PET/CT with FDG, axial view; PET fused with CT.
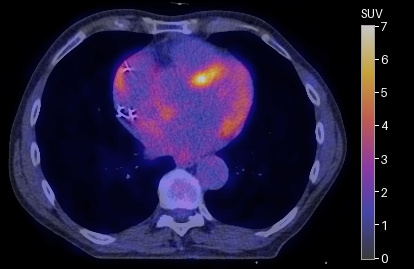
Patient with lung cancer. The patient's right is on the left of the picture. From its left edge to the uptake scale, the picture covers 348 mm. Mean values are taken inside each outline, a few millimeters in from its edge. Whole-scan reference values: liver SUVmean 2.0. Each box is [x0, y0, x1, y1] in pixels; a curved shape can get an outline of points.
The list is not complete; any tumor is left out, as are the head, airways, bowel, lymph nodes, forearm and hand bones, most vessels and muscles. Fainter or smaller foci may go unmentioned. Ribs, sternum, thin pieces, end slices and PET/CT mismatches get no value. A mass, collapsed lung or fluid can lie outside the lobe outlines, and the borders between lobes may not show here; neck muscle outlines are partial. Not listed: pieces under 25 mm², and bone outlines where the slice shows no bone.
The slice passes through the chest.
On this slice:
Left lower lobe: [204, 101, 314, 226]; SUVmean 0.4, well below the liver
Right lower lobe: [40, 129, 174, 232]; SUVmean 0.4, well below the liver
Right middle lobe: [37, 32, 151, 146]; SUVmean 0.3, well below the liver
Left upper lobe: [211, 32, 308, 119]; SUVmean 0.3, well below the liver
Myocardium: outline 220,56 236,56 250,67 254,78 250,114 245,123 230,134 221,127 230,123 240,109 243,100 240,73 233,66 224,66 208,82 195,83 189,79 191,73; SUVmean 4.0, well above the liver
Left atrium: [140, 106, 220, 154]; SUVmean 2.1, similar to the liver
Right atrium: [112, 53, 157, 120]; SUVmean 2.2, similar to the liver
Left ventricle: [181, 67, 242, 126]; SUVmean 2.5, above the liver
Right ventricle: [166, 40, 222, 74]; SUVmean 1.7, similar to the liver
Aorta: [197, 155, 228, 189] and [154, 69, 180, 99]; SUVmean 1.8, similar to the liver
Left deep back muscles: [187, 229, 243, 248]; SUVmean 0.8
Right deep back muscles: [127, 230, 176, 248]; SUVmean 0.7
Sternum: [149, 21, 192, 32]
Vertebrae (parts of two levels): [177, 173, 197, 186] and [160, 181, 202, 209] and [189, 215, 199, 219] and [157, 218, 203, 234]
Right ribs: [52, 32, 83, 65] and [30, 100, 39, 126] and [32, 144, 39, 166] and [43, 181, 54, 206] and [81, 229, 114, 243]
Left ribs: [263, 35, 290, 59] and [306, 84, 319, 105] and [315, 123, 322, 143] and [309, 161, 317, 183] and [200, 204, 211, 219] and [255, 209, 296, 236]